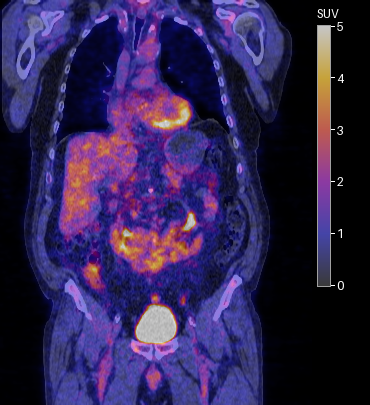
18F-FDG PET/CT, coronal view; fused image.
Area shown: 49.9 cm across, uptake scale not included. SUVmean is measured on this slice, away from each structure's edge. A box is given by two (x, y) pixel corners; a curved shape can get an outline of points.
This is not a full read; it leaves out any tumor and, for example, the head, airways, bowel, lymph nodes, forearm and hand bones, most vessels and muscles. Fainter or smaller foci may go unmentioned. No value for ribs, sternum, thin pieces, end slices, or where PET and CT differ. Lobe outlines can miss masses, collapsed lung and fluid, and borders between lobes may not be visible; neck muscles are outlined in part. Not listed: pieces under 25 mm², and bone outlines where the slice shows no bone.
The plane lies in the middle of the trunk.
On this slice:
Urinary bladder: (135, 309)-(176, 342); peak over SUV 5, where the scale ends
Left kidney: (185, 232)-(203, 252); SUVmean about 2.8, above the liver
Right kidney: (108, 223)-(117, 243); SUVmean about 2.6, similar to the liver
Liver: (58, 133)-(139, 233); SUVmean about 2.4
Right lower lobe: (57, 122)-(106, 140)
Right middle lobe: (60, 92)-(107, 126); SUVmean about 0.5, well below the liver
Left upper lobe: (159, 19)-(228, 130); SUVmean about 0.4, well below the liver
Right upper lobe: (65, 19)-(121, 96); SUVmean about 0.5, well below the liver
Pancreas: (164, 167)-(184, 186); SUVmean about 2.5, similar to the liver
Stomach: (164, 129)-(207, 173); SUVmean about 1.0, below the liver
Myocardium: outline (161, 94) (176, 94) (187, 101) (190, 111) (187, 125) (170, 132) (155, 132) (144, 126) (144, 122) (148, 126) (154, 127) (173, 126) (183, 119) (183, 109) (180, 103) (172, 98) (158, 100) (157, 97); SUVmean about 3.2, above the liver
Left atrium: (135, 101)-(154, 121) and (131, 99)-(135, 102)
Right atrium: (108, 101)-(133, 128); SUVmean about 2.0, below the liver
Left ventricle: (145, 99)-(182, 126); SUVmean about 3.0, above the liver
Aorta: (136, 43)-(158, 63) and (151, 221)-(156, 228) and (153, 234)-(156, 241); SUVmean about 1.9, below the liver
Left external iliac or femoral artery: (188, 317)-(194, 325)
Right external iliac artery: (113, 313)-(119, 321)
Left external iliac or femoral vein: (185, 321)-(194, 336)
Right external iliac or femoral vein: (112, 321)-(121, 340)
Inferior vena cava: (112, 127)-(129, 138); SUVmean about 2.1, similar to the liver
Portal and splenic vein: (102, 176)-(119, 186) and (162, 180)-(168, 185); SUVmean about 1.2, below the liver
Pulmonary artery: (130, 67)-(154, 87); SUVmean about 1.9, below the liver
Left gluteus medius: (237, 309)-(246, 321)
Left gluteus minimus: (226, 292)-(240, 323); SUVmean about 0.9
Right gluteus minimus: (68, 302)-(76, 320)
Left iliopsoas: (195, 279)-(227, 359); SUVmean about 0.9
Right iliopsoas: (82, 292)-(111, 361); SUVmean about 1.1
Left ilium: outline (235, 274) (241, 280) (231, 291) (229, 301) (221, 309) (217, 320) (213, 320) (214, 311) (218, 308) (228, 288) (230, 279); SUVmean about 1.6
Left pubic bone: (155, 337)-(177, 359); SUVmean about 1.8
Right ilium: outline (68, 279) (72, 279) (81, 294) (86, 312) (90, 317) (89, 320) (85, 313) (77, 308) (73, 296) (65, 290) (65, 283); SUVmean about 1.5
Right pubic bone: (130, 339)-(151, 359); SUVmean about 1.8
Left clavicle: (213, 0)-(242, 5)
Left humerus: (232, 11)-(263, 65); SUVmean about 0.6
Right humerus: (16, 15)-(42, 80); SUVmean about 0.7
Left scapula: (216, 6)-(235, 23) and (242, 0)-(257, 10); SUVmean about 1.0
Right scapula: (40, 9)-(62, 35) and (26, 0)-(40, 5); SUVmean about 1.1
Vertebra: (136, 0)-(147, 3)
Right ribs: (94, 15)-(107, 21) and (82, 30)-(89, 36) and (69, 49)-(75, 55) and (65, 66)-(69, 72) and (61, 82)-(64, 91) and (59, 101)-(62, 110) and (53, 122)-(58, 132) and (49, 148)-(52, 158) and (46, 172)-(50, 183)
Left ribs: (174, 17)-(187, 23) and (194, 28)-(201, 35) and (206, 45)-(212, 51) and (213, 60)-(218, 68) and (218, 77)-(222, 85) and (221, 94)-(225, 104) and (226, 116)-(231, 126) and (233, 139)-(237, 147) and (237, 163)-(240, 171)
There is also increased uptake at (183, 214)-(194, 230), (122, 229)-(131, 235) and (119, 242)-(128, 252) (highest among them: peak over SUV 5, where the scale ends).